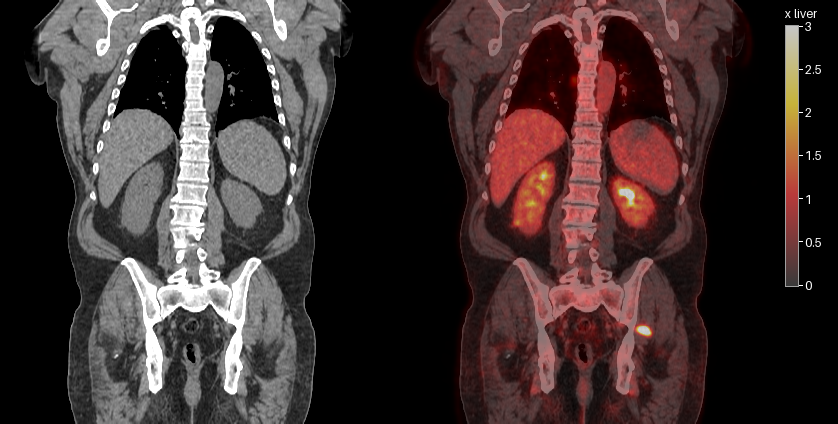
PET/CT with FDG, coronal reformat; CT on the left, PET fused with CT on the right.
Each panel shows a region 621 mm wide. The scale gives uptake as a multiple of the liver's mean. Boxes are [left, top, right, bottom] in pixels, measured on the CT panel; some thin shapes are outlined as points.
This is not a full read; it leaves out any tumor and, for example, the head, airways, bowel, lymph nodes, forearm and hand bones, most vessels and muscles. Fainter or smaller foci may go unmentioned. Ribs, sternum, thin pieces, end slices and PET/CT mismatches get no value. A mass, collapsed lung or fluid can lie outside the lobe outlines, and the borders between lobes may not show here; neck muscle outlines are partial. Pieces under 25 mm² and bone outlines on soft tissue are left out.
The plane lies in the back part of the trunk.
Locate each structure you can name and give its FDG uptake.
[{"structure": "left kidney", "location": "[220, 178, 261, 228]", "uptake": "mean uptake 1.8 times the liver's"}, {"structure": "right kidney", "location": "[121, 161, 162, 234]", "uptake": "mean uptake 1.3 times the liver's"}, {"structure": "liver", "location": "[97, 109, 172, 207]", "uptake": "here 1.0 times the whole liver's mean"}, {"structure": "left lower lobe", "location": "[211, 32, 278, 132]", "uptake": "mean uptake 0.3 times the liver's"}, {"structure": "right lower lobe", "location": "[115, 62, 184, 136]", "uptake": "mean uptake 0.3 times the liver's"}, {"structure": "left upper lobe", "location": "[214, 17, 257, 50]", "uptake": "mean uptake 0.2 times the liver's"}, {"structure": "right upper lobe", "location": "[128, 26, 183, 74]", "uptake": "mean uptake 0.3 times the liver's"}, {"structure": "spleen", "location": "[216, 120, 286, 194]", "uptake": "mean uptake 0.8 times the liver's"}, {"structure": "aorta", "location": "[204, 62, 223, 113]", "uptake": "mean uptake 0.9 times the liver's"}, {"structure": "left deep back muscles", "location": "[198, 0, 202, 3]"}, {"structure": "right deep back muscles", "location": "[165, 0, 178, 12]"}, {"structure": "left gluteus maximus", "location": "[250, 330, 294, 423]", "uptake": "mean uptake 0.2 times the liver's"}, {"structure": "right gluteus maximus", "location": "[93, 345, 131, 423]", "uptake": "mean uptake 0.2 times the liver's"}, {"structure": "left gluteus medius", "location": "[250, 268, 281, 344]", "uptake": "mean uptake 0.2 times the liver's outside the focus"}, {"structure": "right gluteus medius", "location": "[101, 266, 132, 335]", "uptake": "mean uptake 0.2 times the liver's"}, {"structure": "right gluteus minimus", "location": "[138, 310, 139, 318]"}, {"structure": "left psoas", "location": "[208, 188, 223, 262]", "uptake": "mean uptake 0.2 times the liver's"}, {"structure": "left iliacus", "location": "[230, 270, 239, 280]"}, {"structure": "right psoas", "location": "[157, 191, 172, 269]", "uptake": "mean uptake 0.3 times the liver's"}, {"structure": "right iliacus", "location": "[143, 266, 157, 284]"}, {"structure": "left ilium and ischium", "location": "outline 253,257 261,262 249,278 249,286 244,302 243,324 240,332 242,342 238,355 242,367 239,371 236,391 229,393 224,387 226,378 225,356 226,349 237,329 234,324 227,320 232,303 232,285 239,279 247,261", "uptake": "mean uptake 0.5 times the liver's"}, {"structure": "right hip bone", "location": "outline 125,259 133,259 141,270 144,279 155,287 155,299 161,320 157,320 152,325 152,329 161,347 162,356 161,387 155,393 149,387 148,368 146,365 147,330 144,324 144,306 126,266 121,264 121,261", "uptake": "mean uptake 0.5 times the liver's"}, {"structure": "sacrum", "location": "[157, 281, 231, 318]", "uptake": "mean uptake 0.6 times the liver's"}, {"structure": "left scapula", "location": "outline 265,0 273,0 275,18 278,21 279,19 284,21 284,40 279,38 274,29 273,15", "uptake": "mean uptake 0.3 times the liver's"}, {"structure": "right scapula", "location": "outline 96,0 105,0 109,7 115,11 122,8 131,8 133,4 137,4 135,10 119,12 112,19 109,26 108,48 102,55 97,53 97,41 106,37 108,19", "uptake": "mean uptake 0.3 times the liver's"}, {"structure": "vertebrae (parts of 18 levels)", "location": "[183, 0, 193, 7] and [206, 0, 213, 5] and [181, 8, 201, 20] and [195, 11, 211, 27] and [168, 15, 188, 31] and [198, 28, 205, 44] and [183, 30, 190, 40] and [187, 45, 204, 61] and [188, 62, 205, 74] and [185, 75, 202, 85] and [185, 86, 202, 98] and [185, 99, 204, 110] and [183, 113, 206, 125] and [181, 128, 208, 142] and [181, 144, 208, 160] and [179, 163, 207, 181] and [173, 184, 206, 205] and [171, 204, 202, 226] and [173, 227, 201, 247] and [197, 250, 206, 260] and [176, 251, 184, 262] and [200, 265, 219, 279] and [168, 270, 184, 282]", "uptake": "mean uptake 0.7 times the liver's"}, {"structure": "right ribs", "location": "outline 162,15 167,15 168,20 166,22 156,23 155,25 148,27 143,33 140,33 140,30 144,24 156,19 157,17 161,17 and [173, 30, 178, 37] and [127, 43, 135, 53] and [182, 43, 187, 50] and [121, 60, 128, 70] and [118, 75, 125, 83] and [111, 88, 118, 98] and [108, 103, 114, 113] and [103, 122, 108, 132] and [97, 141, 102, 153] and [93, 163, 97, 173] and [90, 191, 95, 200]"}, {"structure": "left ribs", "location": "[212, 9, 244, 22] and [207, 26, 212, 31] and [252, 32, 261, 42] and [206, 39, 210, 48] and [262, 49, 270, 59] and [267, 66, 274, 74] and [272, 81, 278, 89] and [273, 96, 280, 106] and [279, 114, 284, 125] and [285, 137, 290, 149] and [291, 163, 295, 175] and [288, 195, 291, 203]"}]
On PET there is increased uptake at [226, 188, 242, 205], in or next to the left kidney (peak above 3 times the liver's mean, the top of the scale). On PET there is increased uptake at [149, 173, 155, 179], in or next to the right kidney (peak uptake 2.8 times the liver's mean).
There is a focus of increased uptake at the edge of the left gluteus medius (peak above 3 times the liver's mean, the top of the scale), at [245, 326, 258, 335].